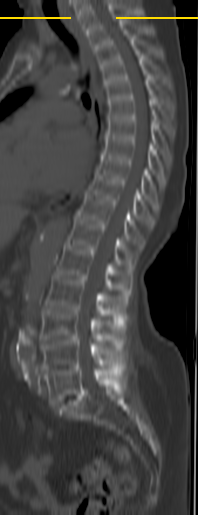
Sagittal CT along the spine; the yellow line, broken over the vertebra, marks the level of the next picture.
The line runs through the body of T1.
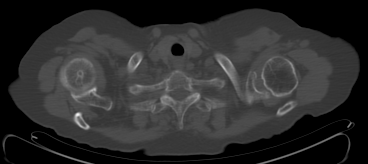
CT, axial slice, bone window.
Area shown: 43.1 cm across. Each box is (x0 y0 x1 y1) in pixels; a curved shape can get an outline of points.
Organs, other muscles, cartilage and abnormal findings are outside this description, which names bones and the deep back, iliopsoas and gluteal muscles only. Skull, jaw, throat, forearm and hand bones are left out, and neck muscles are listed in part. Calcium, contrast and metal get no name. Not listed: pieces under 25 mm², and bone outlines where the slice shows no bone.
T1 vertebra: (164 73 198 95) and outline 188,96 194,98 195,101 185,110 180,128 178,117 167,102 172,99 181,101. Part of T2: (152 95 171 113) and (190 95 209 111). The left 1st rib is at (208 78 223 88). Left 2nd rib: (210 101 224 107). Right 1st rib: (128 85 157 94). The right 2nd rib is at (132 103 151 110). The left clavicle is at outline 218,55 222,55 230,61 236,73 238,86 244,92 244,98 238,94 233,82 219,62. Right clavicle at (127 53 141 73). Left humerus at (261 57 297 96). Right humerus at (60 57 95 93). The left scapula is at (245 73 271 102) and (277 100 295 114). Right scapula: (71 86 112 109) and (72 112 88 128). The left deep back muscles are at (185 108 206 128). Right deep back muscles: (153 110 174 127).